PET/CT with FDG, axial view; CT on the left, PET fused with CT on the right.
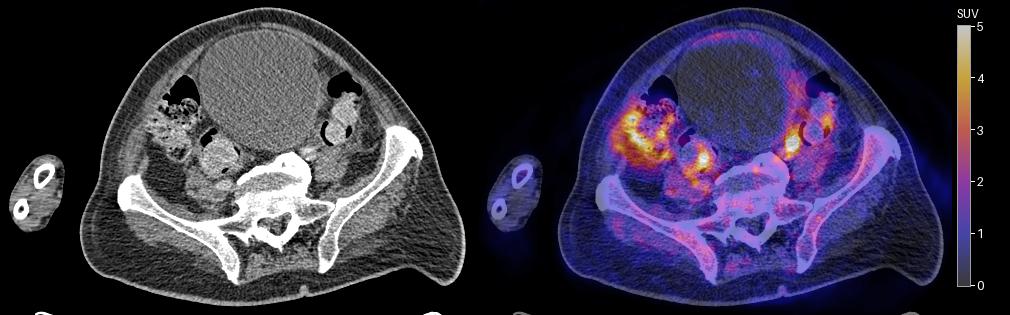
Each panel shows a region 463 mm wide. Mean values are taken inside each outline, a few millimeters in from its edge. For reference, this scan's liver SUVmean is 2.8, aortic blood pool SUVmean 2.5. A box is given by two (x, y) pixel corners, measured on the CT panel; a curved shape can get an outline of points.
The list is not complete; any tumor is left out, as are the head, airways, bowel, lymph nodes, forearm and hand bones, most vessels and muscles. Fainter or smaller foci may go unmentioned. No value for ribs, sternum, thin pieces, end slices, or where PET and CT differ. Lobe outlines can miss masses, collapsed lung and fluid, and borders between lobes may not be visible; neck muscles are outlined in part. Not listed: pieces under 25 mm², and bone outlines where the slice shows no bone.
Pelvis.
On this slice:
Left iliac artery: (302, 146)-(317, 160) and (305, 96)-(311, 131)
Right iliac artery: (216, 180)-(227, 188)
Right iliac vein: (222, 181)-(231, 191)
Left paraspinal muscles: (287, 240)-(314, 270); mean SUV 0.9
Right paraspinal muscles: (244, 247)-(277, 277); mean SUV 1.3
Left gluteus maximus: (350, 238)-(381, 256); mean SUV 0.3
Left gluteus medius: outline (409, 164) (414, 166) (414, 179) (391, 219) (368, 236) (351, 242) (345, 240) (342, 236) (345, 226); mean SUV 0.8
Right gluteus medius: outline (130, 212) (152, 218) (198, 241) (211, 249) (215, 260) (204, 259) (169, 243) (145, 242) (125, 222) (125, 215); mean SUV 1.3
Left psoas muscle: (315, 149)-(344, 180); mean SUV 1.6
Left iliacus muscle: outline (382, 146) (384, 157) (377, 176) (368, 185) (348, 196) (336, 193) (336, 190) (348, 186) (372, 168); mean SUV 1.3
Right psoas muscle: (185, 172)-(223, 206); mean SUV 1.7
Right iliacus muscle: outline (153, 192) (172, 203) (194, 210) (201, 217) (187, 219) (168, 211) (156, 202) (151, 194); mean SUV 1.3
Left iliac bone: outline (393, 124) (406, 127) (417, 138) (421, 147) (420, 159) (413, 156) (388, 185) (379, 189) (344, 221) (338, 230) (338, 251) (334, 262) (328, 270) (319, 271) (319, 238) (324, 234) (336, 203) (339, 198) (357, 194) (378, 176) (385, 157) (385, 129); mean SUV 1.5
Right iliac bone: outline (130, 174) (140, 174) (146, 193) (168, 214) (193, 223) (211, 223) (237, 255) (237, 283) (228, 279) (218, 255) (200, 240) (138, 209) (121, 208) (118, 189); mean SUV 1.5
Sacrum: (210, 184)-(334, 246); mean SUV 1.5
Vertebra: (281, 155)-(306, 176) and (241, 160)-(281, 182)
There is increased uptake outside the named organs at (150, 130)-(169, 148) and (148, 114)-(158, 123) (highest among them: peak above the display maximum of SUV 5). Uptake is also increased at (308, 135)-(320, 151) and (220, 152)-(230, 167) (highest among them: peak above the display maximum of SUV 5).